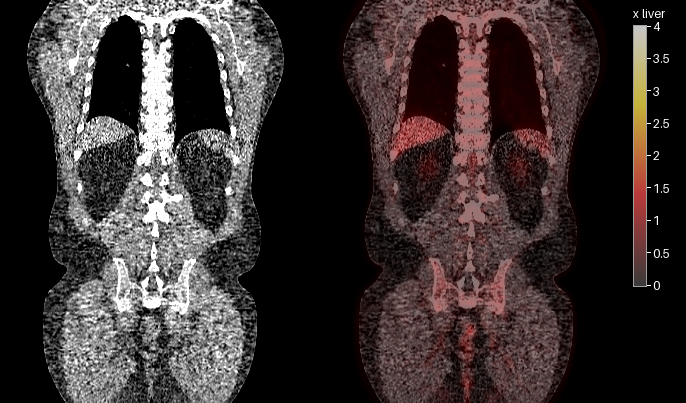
FDG PET/CT, coronal slice; left: CT; right: fused PET/CT.
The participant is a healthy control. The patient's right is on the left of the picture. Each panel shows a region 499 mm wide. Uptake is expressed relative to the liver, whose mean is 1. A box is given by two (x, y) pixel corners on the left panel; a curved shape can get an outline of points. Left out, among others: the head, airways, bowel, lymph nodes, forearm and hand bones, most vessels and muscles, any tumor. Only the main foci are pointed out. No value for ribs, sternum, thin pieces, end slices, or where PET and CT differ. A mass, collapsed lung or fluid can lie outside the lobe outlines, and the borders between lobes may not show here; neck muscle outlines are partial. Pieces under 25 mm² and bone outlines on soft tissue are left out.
The plane lies in the back part of the trunk.
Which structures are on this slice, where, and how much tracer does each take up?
Structures:
Liver: (81, 117)-(130, 151); mean uptake on this slice 0.9 times the whole liver's mean
Left lower lobe: (173, 29)-(229, 144); mean uptake 0.3 times the liver's
Right lower lobe: (87, 45)-(141, 134); mean uptake 0.3 times the liver's
Left upper lobe: outline (186, 19) (201, 26) (207, 34) (212, 47) (194, 33) (190, 33) (183, 28) (176, 28) (180, 22)
Right upper lobe: (96, 16)-(140, 59); mean uptake 0.2 times the liver's
Spleen: (198, 130)-(222, 151) and (223, 147)-(231, 160); mean uptake 0.6 times the liver's
Left deep back muscles: (158, 207)-(190, 269) and (158, 0)-(176, 15); mean uptake 0.3 times the liver's
Right deep back muscles: (118, 204)-(150, 279) and (134, 0)-(152, 15); mean uptake 0.3 times the liver's
Left gluteus maximus: (171, 290)-(240, 402); mean uptake 0.2 times the liver's
Right gluteus maximus: (65, 280)-(131, 402); mean uptake 0.2 times the liver's
Left gluteus medius: (190, 264)-(211, 298); mean uptake 0.2 times the liver's
Right gluteus medius: (101, 261)-(117, 289); mean uptake 0.2 times the liver's
Left ilium: (174, 258)-(194, 313); mean uptake 0.7 times the liver's
Right ilium: (113, 258)-(130, 311); mean uptake 0.6 times the liver's
Sacrum: (127, 277)-(160, 310) and outline (155, 277) (162, 281) (162, 289) (167, 286) (172, 287) (171, 295) (176, 300) (175, 311) (169, 302) (160, 295); mean uptake 0.5 times the liver's
Left scapula: outline (223, 0) (230, 0) (230, 3) (229, 5) (222, 8) (218, 13) (221, 21) (219, 22) (216, 10) (208, 4) (218, 4) and outline (223, 22) (227, 23) (232, 32) (233, 41) (235, 44) (235, 53) (237, 58) (243, 63) (243, 68) (241, 74) (239, 74) (236, 62) (236, 57) (234, 55) (235, 48) (231, 37) (230, 29) (228, 28) (226, 23) and (200, 3)-(205, 5); mean uptake 0.3 times the liver's
Right scapula: outline (89, 6) (95, 6) (95, 8) (92, 10) (86, 19) (85, 24) (80, 29) (79, 44) (79, 29) (89, 12) and (68, 50)-(77, 72) and (78, 0)-(84, 3)
Vertebrae (parts of 16 levels): (153, 6)-(158, 14) and (137, 12)-(174, 25) and (160, 25)-(166, 36) and (147, 26)-(152, 36) and (146, 42)-(152, 55) and (159, 42)-(166, 56) and (146, 57)-(166, 69) and (145, 72)-(166, 84) and (146, 86)-(166, 97) and (147, 100)-(155, 112) and (158, 100)-(166, 113) and (145, 116)-(168, 129) and (144, 132)-(166, 148) and (143, 152)-(150, 165) and (160, 152)-(166, 163) and (139, 173)-(152, 185) and (159, 173)-(168, 185) and outline (164, 191) (169, 196) (180, 195) (182, 198) (178, 201) (167, 200) (164, 202) (164, 219) (158, 219) (156, 213) (153, 219) (148, 219) (148, 211) (151, 209) (151, 204) (154, 201) (159, 204) (163, 203) and (148, 192)-(152, 197) and (141, 192)-(147, 203) and (158, 193)-(161, 197) and (165, 214)-(168, 222) and (142, 215)-(147, 222) and (151, 223)-(157, 236) and (151, 243)-(155, 257) and (148, 261)-(157, 270); mean uptake 0.6 times the liver's
Right ribs: (127, 12)-(137, 20) and (101, 19)-(110, 28) and (140, 26)-(144, 33) and (92, 40)-(98, 49) and (143, 40)-(147, 49) and (142, 50)-(146, 61) and (89, 57)-(93, 65) and (143, 67)-(146, 75) and (85, 73)-(91, 81) and (142, 82)-(146, 91) and (85, 86)-(91, 96) and (142, 95)-(145, 106) and (83, 103)-(88, 112) and (140, 113)-(145, 122) and (77, 123)-(83, 132) and (139, 133)-(142, 141) and (75, 151)-(78, 159) and (137, 155)-(142, 165) and (78, 183)-(81, 191)
Left ribs: outline (177, 10) (187, 10) (188, 12) (201, 15) (206, 19) (208, 24) (199, 18) (191, 17) (190, 15) (187, 15) (186, 17) (175, 17) and (169, 26)-(174, 33) and (212, 34)-(218, 43) and (165, 40)-(169, 47) and (217, 53)-(223, 62) and (165, 53)-(169, 62) and (166, 69)-(169, 75) and (220, 72)-(226, 80) and (166, 82)-(169, 90) and (224, 89)-(229, 97) and (167, 95)-(171, 106) and (226, 106)-(230, 115) and (167, 113)-(171, 121) and (230, 126)-(234, 135) and (169, 133)-(173, 143) and (232, 155)-(237, 163) and (225, 186)-(229, 192)